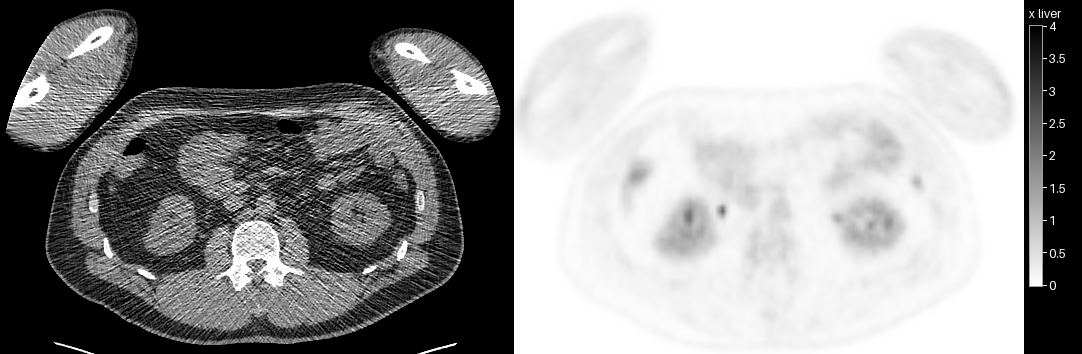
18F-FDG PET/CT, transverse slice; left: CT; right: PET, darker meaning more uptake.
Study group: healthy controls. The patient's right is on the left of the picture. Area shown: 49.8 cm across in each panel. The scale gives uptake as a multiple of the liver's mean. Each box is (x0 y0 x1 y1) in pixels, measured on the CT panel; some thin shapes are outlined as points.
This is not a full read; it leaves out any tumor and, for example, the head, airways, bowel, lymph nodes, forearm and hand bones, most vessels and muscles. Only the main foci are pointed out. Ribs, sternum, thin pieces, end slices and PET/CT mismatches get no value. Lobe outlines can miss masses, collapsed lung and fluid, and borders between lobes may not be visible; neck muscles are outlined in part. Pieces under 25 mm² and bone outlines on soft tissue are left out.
The slice passes through the abdomen.
Outlined structures:
- Left kidney: (332 192 390 245); mean uptake 1.0 times the liver's
- Right kidney: (144 196 197 254); mean uptake 1.2 times the liver's
- Liver: (109 182 115 199)
- Aorta: (255 196 275 216); mean uptake 0.7 times the liver's
- Inferior vena cava: (224 196 243 211)
- Left deep back muscles: (266 275 353 323); mean uptake 0.2 times the liver's
- Right deep back muscles: (160 283 253 326); mean uptake 0.2 times the liver's
- Left psoas: (280 220 307 262); mean uptake 0.1 times the liver's
- Right psoas: (204 229 228 269); mean uptake 0.1 times the liver's
- Vertebrae (parts of two levels): (218 221 300 289) and (264 275 274 285) and (243 277 250 285); mean uptake 0.5 times the liver's
- Right ribs: (104 238 111 257) and (138 269 154 279)
- Left ribs: (417 195 424 209) and (397 241 407 259) and (363 266 374 273)
On PET there is increased uptake at (173 212 176 220), in or next to the right kidney (peak uptake 2.2 times the liver's mean).